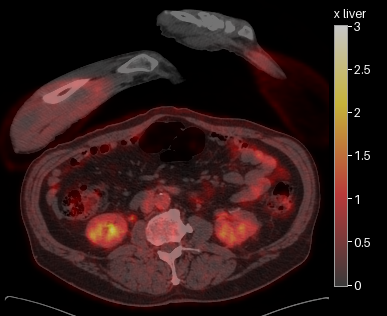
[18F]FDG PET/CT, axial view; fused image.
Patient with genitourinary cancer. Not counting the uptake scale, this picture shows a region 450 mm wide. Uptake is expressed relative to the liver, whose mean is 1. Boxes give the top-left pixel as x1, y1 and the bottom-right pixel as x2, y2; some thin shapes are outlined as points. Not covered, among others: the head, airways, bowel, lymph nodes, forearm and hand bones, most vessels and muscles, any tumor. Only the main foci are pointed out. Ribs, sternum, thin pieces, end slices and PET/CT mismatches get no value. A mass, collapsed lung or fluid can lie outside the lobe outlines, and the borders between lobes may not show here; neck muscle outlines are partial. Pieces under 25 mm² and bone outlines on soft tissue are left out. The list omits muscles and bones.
Abdomen.
[{"structure": "left kidney", "location": "x1=215 y1=209 x2=258 y2=243", "uptake": "mean uptake 1.0 times the liver's"}, {"structure": "right kidney", "location": "x1=85 y1=214 x2=126 y2=247", "uptake": "mean uptake 1.3 times the liver's"}, {"structure": "aorta", "location": "x1=154 y1=193 x2=170 y2=209", "uptake": "mean uptake 0.8 times the liver's"}, {"structure": "inferior vena cava", "location": "x1=140 y1=198 x2=153 y2=213", "uptake": "mean uptake 0.8 times the liver's"}]
Increased uptake in or close to the right kidney lies at x1=110 y1=225 x2=114 y2=233; peak uptake 2.3 times the liver's mean.